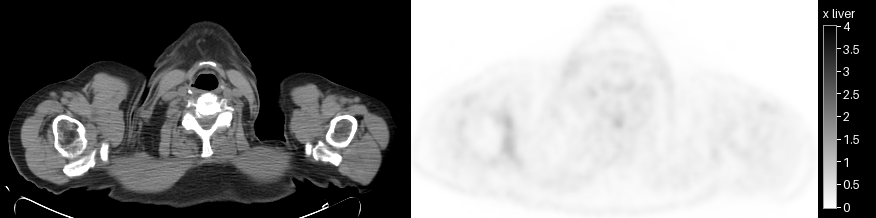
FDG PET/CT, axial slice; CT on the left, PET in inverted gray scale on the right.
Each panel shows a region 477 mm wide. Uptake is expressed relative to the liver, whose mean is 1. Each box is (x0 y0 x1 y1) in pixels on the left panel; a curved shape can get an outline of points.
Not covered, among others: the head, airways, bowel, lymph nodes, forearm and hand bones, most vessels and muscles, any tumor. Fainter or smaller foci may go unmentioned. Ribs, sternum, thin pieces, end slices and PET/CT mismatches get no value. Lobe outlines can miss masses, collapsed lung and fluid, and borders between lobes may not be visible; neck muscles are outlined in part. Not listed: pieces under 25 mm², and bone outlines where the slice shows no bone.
Middle of the neck.
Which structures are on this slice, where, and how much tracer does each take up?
Outlined structures:
- Left paraspinal muscles (part): (213 134 230 156); about 0.3 x liver
- Right paraspinal muscles (part): (172 134 195 159); about 0.3 x liver
- Left clavicle: (306 144 311 153)
- Right clavicle: (99 144 108 160)
- Left humerus: (326 115 356 148); about 0.3 x liver
- Right humerus: (52 115 88 159); about 0.2 x liver
- Left scapula: (313 143 340 164); about 0.4 x liver
- Right scapula: (64 147 95 176); about 0.4 x liver
- Cervical vertebrae (parts of two levels): (186 95 232 115) and outline 226,113 229,114 228,122 218,125 208,138 211,154 202,156 203,140 193,129 186,129 182,124 184,117 189,115 202,130 208,131 219,117; about 0.4 x liver